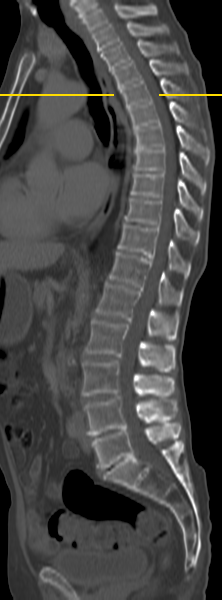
Sagittal CT along the spine; the yellow line, broken over the vertebra, marks the level of the next picture.
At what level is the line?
The slice is at T5.
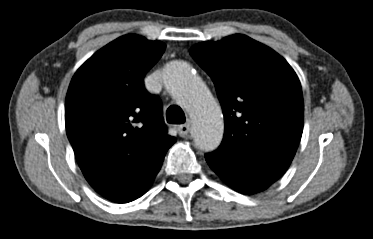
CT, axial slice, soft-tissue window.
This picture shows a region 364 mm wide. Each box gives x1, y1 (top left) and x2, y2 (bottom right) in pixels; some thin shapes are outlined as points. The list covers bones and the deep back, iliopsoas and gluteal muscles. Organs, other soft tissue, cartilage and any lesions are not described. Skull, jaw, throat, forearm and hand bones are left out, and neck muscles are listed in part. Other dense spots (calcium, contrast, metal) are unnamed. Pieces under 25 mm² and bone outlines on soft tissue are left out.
| Structure | Location |
|---|---|
| T5 vertebra | x1=165 y1=143 x2=200 y2=173 and outline 199,180 203,182 203,185 192,193 189,200 191,219 187,219 181,197 167,188 167,183 186,188 195,185 |
| part of T6 | x1=208 y1=191 x2=223 y2=199 and x1=168 y1=182 x2=177 y2=185 |
| left 3rd rib | x1=287 y1=59 x2=304 y2=87 |
| left 4th rib | x1=301 y1=125 x2=308 y2=150 |
| left 5th rib | x1=279 y1=168 x2=294 y2=188 |
| left 6th rib | outline 200,171 209,180 251,200 251,204 235,199 225,199 220,191 202,179 |
| right 3rd rib | x1=73 y1=53 x2=92 y2=72 |
| right 4th rib | x1=59 y1=105 x2=64 y2=132 |
| right 5th rib | x1=67 y1=146 x2=74 y2=172 |
| right 6th rib | outline 163,181 164,186 146,206 118,213 108,212 96,204 84,188 105,202 123,205 140,198 |
| sternum | x1=160 y1=28 x2=204 y2=39 |
| left scapula | outline 327,133 330,133 332,138 322,149 322,158 317,170 306,185 291,200 288,200 315,169 320,156 319,137 |
| right scapula | outline 38,133 43,133 48,138 49,158 53,170 61,182 79,197 79,200 75,200 69,194 51,171 48,165 47,152 35,138 |
| left deep back muscles | x1=193 y1=196 x2=226 y2=215 |
| right deep back muscles | x1=153 y1=196 x2=181 y2=216 |